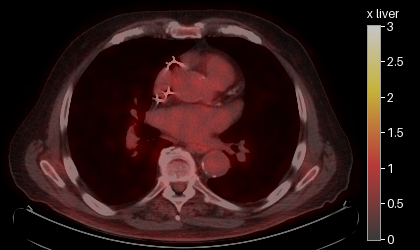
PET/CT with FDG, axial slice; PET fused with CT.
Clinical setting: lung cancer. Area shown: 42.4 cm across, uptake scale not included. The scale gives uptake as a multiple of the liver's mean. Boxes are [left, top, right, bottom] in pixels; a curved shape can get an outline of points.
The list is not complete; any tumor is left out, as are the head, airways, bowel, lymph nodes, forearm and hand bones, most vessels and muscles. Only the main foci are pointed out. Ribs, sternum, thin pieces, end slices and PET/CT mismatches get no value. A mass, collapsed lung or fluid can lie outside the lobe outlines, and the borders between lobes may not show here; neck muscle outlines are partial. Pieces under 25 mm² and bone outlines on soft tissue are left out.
Chest.
On this slice:
- Left lower lobe: [208, 120, 298, 201]; mean uptake 0.2 times the liver's
- Right lower lobe: [69, 128, 169, 204]; mean uptake 0.2 times the liver's
- Right middle lobe: [67, 54, 166, 137] and [172, 40, 193, 54]; mean uptake 0.2 times the liver's
- Left upper lobe: [208, 38, 298, 137]; mean uptake 0.2 times the liver's
- Right upper lobe: [102, 38, 178, 61]
- Left atrium: [161, 107, 223, 139]; mean uptake 0.7 times the liver's
- Right atrium: [153, 67, 173, 93]; mean uptake 0.6 times the liver's
- Aorta: [174, 73, 206, 102] and [202, 150, 229, 177]; mean uptake 0.7 times the liver's
- Junction of the right ventricular outflow tract and the main pulmonary artery: [195, 54, 233, 89]; mean uptake 0.6 times the liver's
- Left deep back muscles: [183, 200, 217, 219]; mean uptake 0.3 times the liver's
- Right deep back muscles: [143, 200, 173, 220]; mean uptake 0.4 times the liver's
- Left scapula: [296, 167, 318, 189]
- Right scapula: outline 42,160 46,161 51,166 64,186 59,185 44,172 40,164
- Sternum: [172, 25, 200, 38]
- Vertebrae (parts of two levels): [182, 153, 194, 181] and [160, 160, 187, 182] and [184, 185, 193, 194] and [164, 187, 173, 194] and [163, 193, 193, 209]
- Right ribs: [108, 32, 126, 44] and [60, 91, 70, 130] and [64, 158, 77, 183] and outline 161,177 164,180 163,188 150,200 138,204 153,190 and [83, 195, 113, 214]
- Left ribs: [250, 35, 260, 43] and [296, 89, 305, 121] and [292, 144, 305, 168] and outline 196,177 215,195 242,209 232,209 212,202 205,192 196,187 194,183 and outline 285,182 289,184 286,191 271,204 261,208 267,202 267,197